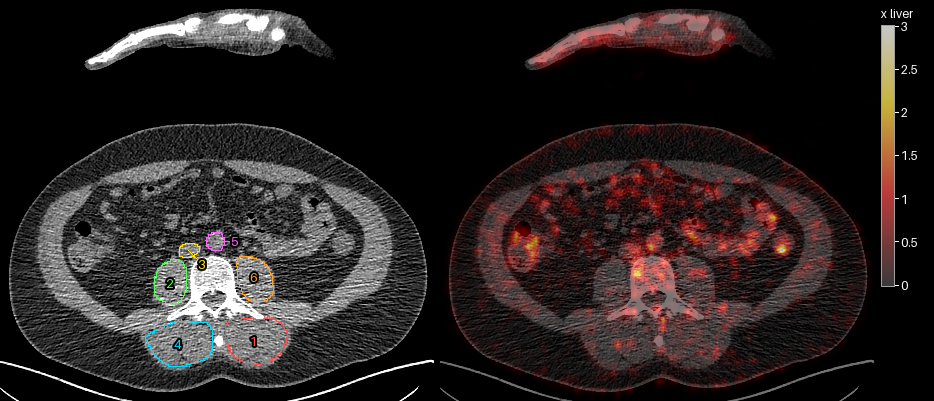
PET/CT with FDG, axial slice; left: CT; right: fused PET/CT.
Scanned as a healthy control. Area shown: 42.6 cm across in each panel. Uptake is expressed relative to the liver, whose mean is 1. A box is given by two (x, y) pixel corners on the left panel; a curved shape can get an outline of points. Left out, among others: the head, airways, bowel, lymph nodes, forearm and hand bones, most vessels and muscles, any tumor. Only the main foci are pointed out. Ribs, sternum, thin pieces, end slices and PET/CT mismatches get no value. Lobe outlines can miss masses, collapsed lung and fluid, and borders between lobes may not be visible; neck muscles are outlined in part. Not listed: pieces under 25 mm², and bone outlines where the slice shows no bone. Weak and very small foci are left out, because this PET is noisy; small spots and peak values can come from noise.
Abdominal level.
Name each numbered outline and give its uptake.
1: left deep back muscles, mean uptake 0.2 times the liver's
2: right psoas, mean uptake 0.1 times the liver's
3: inferior vena cava, mean uptake 0.7 times the liver's
4: right deep back muscles, mean uptake 0.1 times the liver's
5: aorta, mean uptake 0.9 times the liver's
6: left psoas, mean uptake 0.3 times the liver's
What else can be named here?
Vertebrae (parts of two levels): outline (208, 256) (227, 261) (232, 268) (233, 291) (263, 317) (256, 318) (249, 312) (233, 311) (224, 306) (216, 317) (202, 309) (196, 314) (181, 314) (168, 320) (171, 313) (191, 298) (190, 276) (194, 262) and (214, 336)-(221, 344); mean uptake 0.7 times the liver's